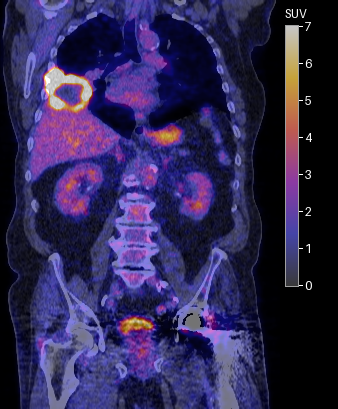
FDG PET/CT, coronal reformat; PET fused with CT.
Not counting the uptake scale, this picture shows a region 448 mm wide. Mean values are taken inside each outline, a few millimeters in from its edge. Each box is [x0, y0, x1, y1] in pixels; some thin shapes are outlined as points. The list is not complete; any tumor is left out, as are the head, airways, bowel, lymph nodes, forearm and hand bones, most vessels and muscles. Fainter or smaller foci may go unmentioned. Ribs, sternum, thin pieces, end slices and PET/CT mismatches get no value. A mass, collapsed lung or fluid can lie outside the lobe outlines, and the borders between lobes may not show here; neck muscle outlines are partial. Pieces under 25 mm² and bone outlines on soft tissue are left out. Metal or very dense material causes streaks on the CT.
The plane lies in the middle of the trunk.
[{"structure": "left adrenal gland", "location": "[160, 154, 172, 164]"}, {"structure": "right adrenal gland", "location": "[109, 144, 121, 162]"}, {"structure": "urinary bladder", "location": "[118, 323, 148, 339]", "uptake": "peak SUV 5.8 in this picture"}, {"structure": "left kidney", "location": "[179, 171, 211, 220] and [173, 189, 179, 194]", "uptake": "SUVmean 2.5"}, {"structure": "right kidney", "location": "[53, 161, 101, 213]", "uptake": "SUVmean 2.8"}, {"structure": "liver", "location": "[30, 107, 118, 179]", "uptake": "SUVmean 2.8"}, {"structure": "left lower lobe", "location": "[149, 73, 228, 128]", "uptake": "SUVmean 0.5"}, {"structure": "right lower lobe", "location": "[89, 81, 133, 138] and [70, 69, 79, 74]", "uptake": "SUVmean 0.6"}, {"structure": "right middle lobe", "location": "[79, 69, 85, 74]"}, {"structure": "left upper lobe", "location": "[150, 15, 216, 80]", "uptake": "SUVmean 0.6"}, {"structure": "right upper lobe", "location": "[57, 15, 122, 72]", "uptake": "SUVmean 0.6"}, {"structure": "pancreas", "location": "[178, 150, 189, 155]"}, {"structure": "stomach", "location": "[147, 129, 183, 145]", "uptake": "SUVmean 4.3"}, {"structure": "left atrium", "location": "[112, 75, 151, 106]", "uptake": "SUVmean 2.3"}, {"structure": "aorta", "location": "[140, 163, 157, 187] and [140, 32, 158, 48]", "uptake": "SUVmean 2.5"}, {"structure": "left iliac artery", "location": "[160, 281, 169, 288] and [173, 296, 177, 301]"}, {"structure": "right iliac artery", "location": "[101, 296, 106, 305]"}, {"structure": "left iliac vein", "location": "[146, 276, 156, 286] and [166, 300, 175, 309]", "uptake": "SUVmean 1.8"}, {"structure": "right iliac vein", "location": "[106, 280, 118, 309]", "uptake": "SUVmean 1.7"}, {"structure": "portal and splenic vein", "location": "[171, 150, 175, 153]"}, {"structure": "pulmonary artery", "location": "[147, 54, 163, 67]", "uptake": "SUVmean 2.4"}, {"structure": "left gluteus medius", "location": "[219, 263, 237, 312]", "uptake": "SUVmean 0.9"}, {"structure": "right gluteus medius", "location": "[32, 263, 58, 344]", "uptake": "SUVmean 1.1"}, {"structure": "left gluteus minimus", "location": "[210, 276, 222, 314]", "uptake": "SUVmean 0.9"}, {"structure": "right gluteus minimus", "location": "outline 61,293 67,300 69,316 63,331 49,339 50,334 53,333 59,322", "uptake": "SUVmean 1.0"}, {"structure": "left iliopsoas", "location": "outline 160,231 179,251 183,279 186,283 190,283 194,279 207,255 210,255 207,275 193,293 191,299 184,305 179,305 178,296 161,265 158,239", "uptake": "SUVmean 0.9"}, {"structure": "right iliopsoas", "location": "outline 112,208 115,208 115,215 111,221 111,232 107,238 109,248 107,265 104,277 97,287 95,301 92,307 88,307 77,295 68,290 67,283 72,278 79,278 88,287 93,286 92,259 94,248 98,235", "uptake": "SUVmean 0.8"}, {"structure": "left hip bone", "location": "outline 213,248 224,251 226,258 221,260 212,272 209,288 207,289 207,314 203,316 198,312 196,314 189,312 181,321 182,327 176,329 173,319 177,311 194,297 197,289 208,275 and [175, 334, 178, 340]", "uptake": "SUVmean 1.0"}, {"structure": "left inferior pubic (ischiopubic) ramus", "location": "[154, 358, 163, 370]"}, {"structure": "right ilium and acetabulum", "location": "outline 51,253 57,253 58,255 59,271 64,286 92,311 104,341 104,350 102,352 90,354 89,351 96,341 90,339 82,331 75,331 74,333 68,331 70,306 56,277 53,263 49,260", "uptake": "SUVmean 1.0"}, {"structure": "right inferior pubic (ischiopubic) ramus", "location": "[116, 364, 126, 378]"}, {"structure": "left clavicle", "location": "[174, 0, 184, 5]"}, {"structure": "right clavicle", "location": "[87, 0, 92, 1]"}, {"structure": "left femur", "location": "outline 186,315 198,315 201,326 208,330 219,332 216,340 217,344 215,346 212,338 210,339 201,331 186,329 184,327 and [221, 375, 237, 408]", "uptake": "SUVmean 0.2"}, {"structure": "right femur", "location": "[40, 328, 93, 408]", "uptake": "SUVmean 0.7"}, {"structure": "right humerus", "location": "[39, 0, 66, 10]", "uptake": "SUVmean 0.9"}, {"structure": "right scapula", "location": "[24, 53, 34, 97] and [43, 9, 56, 18]", "uptake": "SUVmean 1.2"}, {"structure": "vertebrae (parts of six levels)", "location": "[126, 174, 133, 177] and [123, 182, 138, 185] and [127, 193, 143, 198] and [116, 199, 154, 222] and [108, 225, 156, 245] and [109, 240, 157, 267] and [116, 270, 152, 288]", "uptake": "SUVmean 2.2"}, {"structure": "right ribs", "location": "[86, 11, 96, 18] and [68, 26, 76, 31] and [57, 36, 63, 42] and [51, 49, 56, 57] and [48, 62, 53, 70] and [44, 77, 48, 85] and [41, 90, 47, 98] and [35, 111, 40, 121] and [27, 137, 32, 151] and [25, 169, 29, 179] and [31, 199, 36, 211]"}, {"structure": "left ribs", "location": "[172, 15, 183, 20] and [194, 24, 201, 31] and [206, 36, 212, 42] and [213, 49, 219, 57] and [216, 66, 222, 72] and [222, 83, 228, 91] and [227, 101, 233, 112] and [232, 126, 239, 138] and [235, 154, 240, 164] and [233, 180, 238, 188] and [231, 204, 235, 211]"}]
Increased uptake in or close to the urinary bladder lies at [121, 317, 152, 331]; peak SUV 6.6 in this picture. On PET there is increased uptake at [195, 203, 200, 207], in or next to the left kidney (peak SUV 4.8 in this picture). Increased uptake in or close to the right kidney lies at [66, 182, 73, 188]; peak SUV 5.1 in this picture.
There is also increased uptake at [43, 66, 91, 112] (peak above SUV 7, the top of the scale).